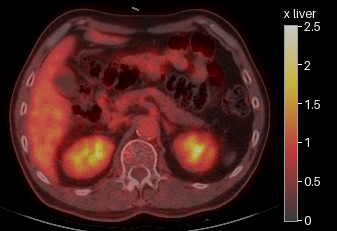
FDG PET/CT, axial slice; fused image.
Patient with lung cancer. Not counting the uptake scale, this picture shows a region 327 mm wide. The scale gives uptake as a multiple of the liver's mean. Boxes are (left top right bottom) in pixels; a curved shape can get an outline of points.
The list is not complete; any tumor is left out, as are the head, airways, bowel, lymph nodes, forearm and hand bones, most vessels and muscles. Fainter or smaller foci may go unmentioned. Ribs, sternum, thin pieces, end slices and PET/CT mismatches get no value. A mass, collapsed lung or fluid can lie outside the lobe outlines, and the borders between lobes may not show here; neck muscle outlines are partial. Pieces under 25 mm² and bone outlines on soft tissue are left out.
Abdominal level.
The left adrenal gland is at (163 121 171 134). Gallbladder, (53 66 75 95), mean uptake 0.4 times the liver's. Left kidney (172 132 216 171): mean uptake 1.3 times the liver's. Right kidney, (62 135 113 177), mean uptake 1.3 times the liver's. The liver is at (25 36 74 181) and (84 31 125 44), mean uptake on this slice 1.0 times the whole liver's mean. Pancreas outline 146,87 154,87 169,96 176,107 202,119 205,124 180,124 163,112 150,94 134,98 130,102 122,98 116,100 116,96: mean uptake 0.5 times the liver's. The spleen is at (225 151 235 165). The aorta is at (135 117 157 139), mean uptake 0.8 times the liver's. Inferior vena cava at (108 118 123 127). The portal and splenic vein is at (115 99 128 109) and (166 114 173 120). Left deep back muscles (145 181 208 206): mean uptake 0.3 times the liver's. Right deep back muscles, (74 186 136 208), mean uptake 0.4 times the liver's. Vertebra (116 140 164 189): mean uptake 0.5 times the liver's. Right ribs at (27 73 33 86) and (20 102 25 114) and (21 136 26 151) and (36 171 48 182) and (75 190 90 194). Left ribs at (243 70 250 83) and (252 97 258 107) and (252 130 258 145) and (230 166 242 177) and (192 184 207 187).
On PET there is increased uptake at (195 147 199 154), in or next to the left kidney (peak uptake 2.2 times the liver's mean).